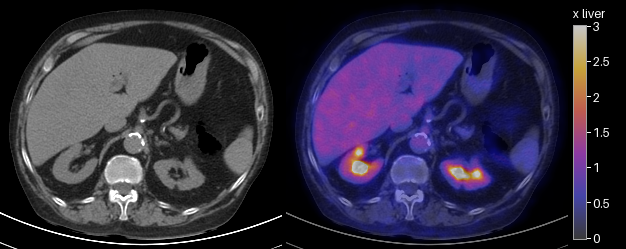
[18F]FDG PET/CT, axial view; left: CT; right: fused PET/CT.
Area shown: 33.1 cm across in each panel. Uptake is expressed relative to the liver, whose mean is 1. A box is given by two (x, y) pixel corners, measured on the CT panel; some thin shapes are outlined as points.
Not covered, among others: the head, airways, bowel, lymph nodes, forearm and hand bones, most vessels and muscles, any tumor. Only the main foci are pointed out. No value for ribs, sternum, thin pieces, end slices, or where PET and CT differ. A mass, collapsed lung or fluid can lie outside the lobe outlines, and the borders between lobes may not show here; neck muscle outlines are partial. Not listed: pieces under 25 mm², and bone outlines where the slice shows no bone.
The slice passes through the abdomen.
Left adrenal gland: (155, 136)-(168, 145). Right adrenal gland at (95, 134)-(103, 139). The left kidney is at (154, 158)-(203, 189), mean uptake 1.6 times the liver's. Right kidney (53, 144)-(97, 182): mean uptake 1.6 times the liver's. Liver (26, 43)-(176, 165): mean uptake on this slice 1.0 times the whole liver's mean. Spleen (223, 127)-(252, 174): mean uptake 0.6 times the liver's. Stomach (175, 41)-(209, 104): mean uptake 0.4 times the liver's. Aorta, (123, 132)-(144, 153), mean uptake 0.8 times the liver's. The inferior vena cava is at (104, 117)-(125, 131), mean uptake 0.8 times the liver's. The portal and splenic vein is at (112, 73)-(124, 90) and (169, 127)-(185, 136). Left deep back muscles, (129, 202)-(175, 224), mean uptake 0.3 times the liver's. Right deep back muscles, (66, 201)-(117, 222), mean uptake 0.4 times the liver's. Vertebrae (parts of two levels) at (105, 155)-(140, 183) and (109, 189)-(115, 200) and (131, 190)-(136, 198) and (112, 195)-(135, 219). Right ribs: (27, 89)-(31, 100) and (22, 150)-(30, 169) and (53, 197)-(65, 205) and (81, 198)-(93, 202). The left ribs are at (232, 172)-(246, 189) and (159, 202)-(169, 207) and (183, 208)-(198, 214).
On PET there is increased uptake at (163, 167)-(195, 179), in or next to the left kidney (peak over 3 x liver, where the scale ends). Increased uptake in or close to the right kidney lies at (65, 148)-(84, 175); peak over 3 x liver, where the scale ends.